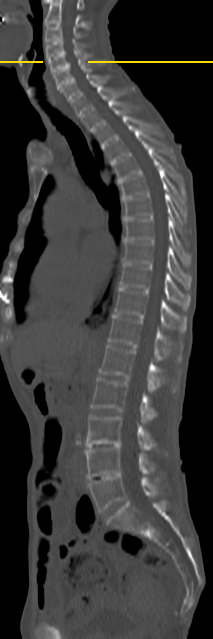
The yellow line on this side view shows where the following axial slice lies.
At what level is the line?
Level: C5.
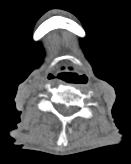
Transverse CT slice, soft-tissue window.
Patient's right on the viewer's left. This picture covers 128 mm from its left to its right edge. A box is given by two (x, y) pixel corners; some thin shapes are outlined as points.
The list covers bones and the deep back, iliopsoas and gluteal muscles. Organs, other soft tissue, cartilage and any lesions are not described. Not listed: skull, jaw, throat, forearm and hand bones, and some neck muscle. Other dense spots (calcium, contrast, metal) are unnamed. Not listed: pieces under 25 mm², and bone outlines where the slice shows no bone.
Anatomy:
C5 vertebra: (39, 85)-(95, 123)
Part of C6: (57, 131)-(66, 144)